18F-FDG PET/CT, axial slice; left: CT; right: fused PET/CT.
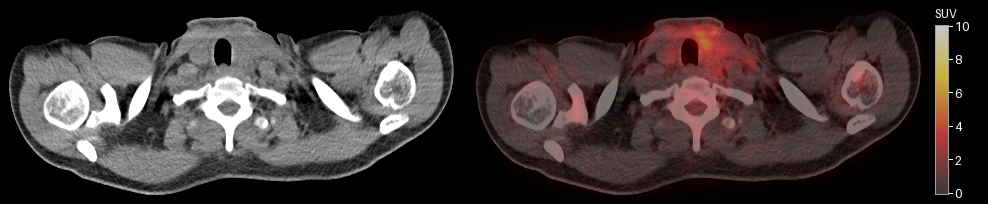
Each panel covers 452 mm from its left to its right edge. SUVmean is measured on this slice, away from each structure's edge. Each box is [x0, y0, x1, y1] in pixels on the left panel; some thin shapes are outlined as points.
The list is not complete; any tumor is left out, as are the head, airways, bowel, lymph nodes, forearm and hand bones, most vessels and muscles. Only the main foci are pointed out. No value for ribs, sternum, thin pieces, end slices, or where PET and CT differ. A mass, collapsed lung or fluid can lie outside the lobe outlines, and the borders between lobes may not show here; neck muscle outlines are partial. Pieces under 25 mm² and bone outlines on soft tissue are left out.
Level of the thoracic inlet.
Left thyroid lobe: [224, 33, 239, 62]. Right thyroid lobe: [204, 32, 223, 60]. Left deep back muscles [236, 121, 263, 149]: SUVmean 0.7. Right deep back muscles, [191, 119, 223, 147], SUVmean 0.6. Left clavicle, outline 313,76 323,82 358,118 344,117 327,105 312,82, SUVmean 0.3. The right clavicle is at [129, 76, 151, 116], SUVmean 0.2. The left humerus is at [374, 61, 415, 112], SUVmean 1.2. The right humerus is at [44, 81, 89, 130], SUVmean 0.5. Left scapula, [380, 112, 406, 134], SUVmean 0.6. Right scapula, [83, 85, 120, 128] and [78, 140, 96, 160], SUVmean 1.4. Vertebrae (parts of three levels), [215, 78, 241, 85] and outline 214,87 225,90 241,87 251,104 250,114 234,126 230,151 226,149 226,132 222,124 199,108 208,100 and [255, 118, 267, 126], SUVmean 1.7. Right rib: [173, 85, 209, 104]. Left rib at [246, 85, 286, 103].
Focal uptake in the lower neck, near the midline, at [224, 27, 259, 58]: peak SUV 5.3 in this picture. Focal uptake in the lower neck, left of the midline, at [249, 69, 254, 74]: peak SUV 3.3 in this picture.